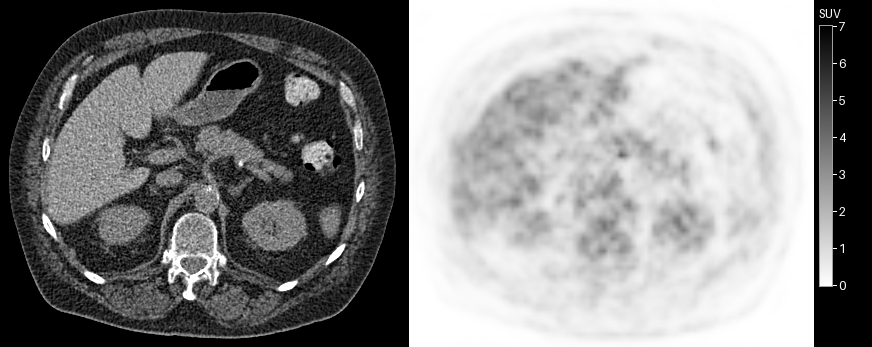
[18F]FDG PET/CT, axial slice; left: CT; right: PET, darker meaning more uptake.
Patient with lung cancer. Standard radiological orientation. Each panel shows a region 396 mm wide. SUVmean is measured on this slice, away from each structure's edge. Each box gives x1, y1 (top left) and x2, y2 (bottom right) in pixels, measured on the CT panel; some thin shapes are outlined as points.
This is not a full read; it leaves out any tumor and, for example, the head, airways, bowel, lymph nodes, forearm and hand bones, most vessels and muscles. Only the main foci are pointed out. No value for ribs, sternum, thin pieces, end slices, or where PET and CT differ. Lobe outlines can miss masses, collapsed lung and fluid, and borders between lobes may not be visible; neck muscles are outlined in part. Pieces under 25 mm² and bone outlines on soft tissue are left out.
Abdomen.
[{"structure": "left adrenal gland", "location": "x1=228 y1=177 x2=252 y2=195"}, {"structure": "right adrenal gland", "location": "x1=150 y1=186 x2=156 y2=193"}, {"structure": "left kidney", "location": "x1=242 y1=199 x2=306 y2=250", "uptake": "SUVmean about 2.2, similar to the liver"}, {"structure": "right kidney", "location": "x1=97 y1=205 x2=149 y2=244", "uptake": "SUVmean about 2.0, similar to the liver"}, {"structure": "liver", "location": "x1=47 y1=51 x2=207 y2=224", "uptake": "SUVmean about 2.2"}, {"structure": "pancreas", "location": "outline 208,125 216,125 224,131 229,129 250,140 263,151 264,159 289,169 292,173 289,181 265,172 259,162 258,165 247,164 233,155 196,150 197,134", "uptake": "SUVmean about 2.1, similar to the liver"}, {"structure": "spleen", "location": "x1=321 y1=206 x2=340 y2=236"}, {"structure": "stomach", "location": "x1=173 y1=59 x2=261 y2=125", "uptake": "SUVmean about 1.1, below the liver"}, {"structure": "aorta", "location": "x1=194 y1=186 x2=218 y2=212", "uptake": "SUVmean about 2.1, similar to the liver"}, {"structure": "inferior vena cava", "location": "x1=156 y1=169 x2=181 y2=185", "uptake": "SUVmean about 1.8, below the liver"}, {"structure": "portal and splenic vein", "location": "x1=147 y1=148 x2=183 y2=164 and x1=245 y1=165 x2=267 y2=179", "uptake": "SUVmean about 1.6, below the liver"}, {"structure": "left deep back muscles", "location": "x1=199 y1=283 x2=269 y2=319", "uptake": "SUVmean about 0.7"}, {"structure": "right deep back muscles", "location": "x1=110 y1=279 x2=178 y2=315", "uptake": "SUVmean about 0.7"}, {"structure": "vertebrae (parts of two levels)", "location": "x1=168 y1=213 x2=219 y2=284 and x1=184 y1=279 x2=193 y2=299", "uptake": "SUVmean about 2.4"}, {"structure": "right ribs", "location": "x1=43 y1=139 x2=49 y2=159 and x1=42 y1=214 x2=55 y2=236 and x1=163 y1=252 x2=170 y2=262 and x1=83 y1=271 x2=102 y2=282"}, {"structure": "left ribs", "location": "x1=354 y1=126 x2=361 y2=148 and x1=357 y1=180 x2=363 y2=201 and x1=327 y1=243 x2=344 y2=262 and x1=219 y1=256 x2=225 y2=265 and x1=279 y1=280 x2=296 y2=290"}]